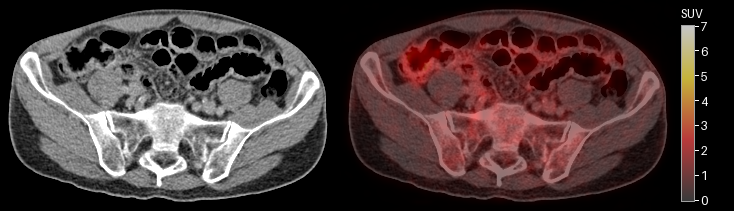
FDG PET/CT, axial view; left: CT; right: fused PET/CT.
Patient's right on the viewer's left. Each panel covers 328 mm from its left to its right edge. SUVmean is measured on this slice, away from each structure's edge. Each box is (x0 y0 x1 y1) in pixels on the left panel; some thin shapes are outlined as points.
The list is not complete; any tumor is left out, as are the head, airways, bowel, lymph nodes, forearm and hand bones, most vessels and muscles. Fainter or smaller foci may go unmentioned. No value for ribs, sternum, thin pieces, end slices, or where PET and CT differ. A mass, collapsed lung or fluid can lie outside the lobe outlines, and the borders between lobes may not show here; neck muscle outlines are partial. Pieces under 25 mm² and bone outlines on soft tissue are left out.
Pelvic level.
| Structure | Location | Uptake |
|---|---|---|
| left iliac artery | (214 101 224 113) | - |
| right iliac artery | (122 84 132 92) | - |
| left iliac vein | (202 101 216 113) | - |
| right iliac vein | (128 84 139 98) | - |
| left deep back muscles | (168 174 198 189) | SUVmean 0.8 |
| right deep back muscles | (126 167 153 186) | SUVmean 0.7 |
| left gluteus maximus | (228 156 279 184) | SUVmean 0.5 |
| right gluteus maximus | outline 39,138 48,139 74,158 95,165 101,171 101,177 86,177 63,166 39,146 | SUVmean 0.4 |
| left gluteus medius | outline 314,99 319,99 318,115 299,140 255,160 237,164 240,151 257,133 289,121 | SUVmean 0.6 |
| right gluteus medius | outline 20,81 59,108 88,134 93,144 88,157 72,152 37,126 17,89 | SUVmean 0.7 |
| left iliopsoas | (217 81 296 123) | SUVmean 0.7 |
| right iliopsoas | (45 68 121 112) | SUVmean 0.8 |
| left ilium | outline 306,70 312,71 318,79 318,87 309,100 292,115 254,130 242,142 227,175 212,183 203,180 206,162 213,150 228,138 231,124 252,128 287,110 296,98 300,79 | SUVmean 1.2 |
| right ilium | outline 28,51 38,54 45,84 62,101 86,114 107,111 105,124 118,141 124,159 121,175 109,173 100,164 86,122 43,95 32,84 20,63 | SUVmean 1.2 |
| sacrum | (106 104 228 184) | SUVmean 1.4 |